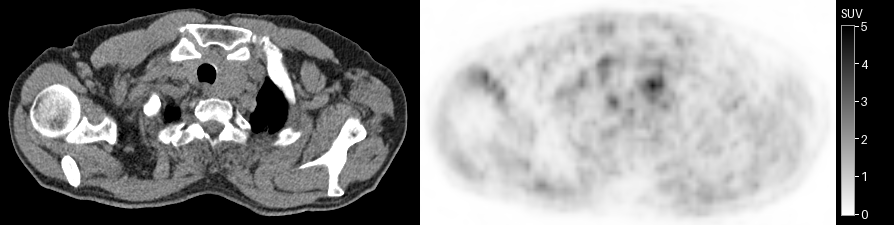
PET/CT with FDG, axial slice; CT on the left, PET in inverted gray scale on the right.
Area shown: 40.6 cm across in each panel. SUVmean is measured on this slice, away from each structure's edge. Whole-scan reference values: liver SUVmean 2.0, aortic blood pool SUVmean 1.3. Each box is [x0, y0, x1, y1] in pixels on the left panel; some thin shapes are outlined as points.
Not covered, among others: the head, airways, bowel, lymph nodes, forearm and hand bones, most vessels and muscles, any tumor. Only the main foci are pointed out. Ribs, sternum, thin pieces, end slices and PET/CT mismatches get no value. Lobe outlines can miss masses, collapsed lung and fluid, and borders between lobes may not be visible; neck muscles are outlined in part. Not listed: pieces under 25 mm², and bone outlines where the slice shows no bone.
The slice passes through the thoracic inlet.
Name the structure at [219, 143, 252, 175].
Left paraspinal muscles, mean SUV 0.9.
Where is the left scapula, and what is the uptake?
Outline 348,119 357,120 366,134 347,149 337,175 337,185 342,193 332,196 327,193 328,173 323,166 299,167 325,154; mean SUV 1.1.
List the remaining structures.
Right lobe of the thyroid: [185, 58, 206, 83]
Upper lobe of the right lung: [165, 108, 177, 119]
Right ribs: [144, 96, 160, 115] and [159, 122, 185, 142]
Right paraspinal muscles: [175, 142, 207, 172]; mean SUV 1.0
Left lobe of the thyroid: [207, 58, 231, 86]
Vertebrae (parts of two levels): [195, 99, 232, 121] and [173, 123, 203, 145] and [221, 123, 246, 142]; mean SUV 1.5
Left clavicle: [228, 46, 249, 60]
Left ribs: [265, 46, 294, 102] and [234, 113, 248, 128] and [275, 130, 298, 144]
Right clavicle: [169, 37, 200, 60]; mean SUV 1.0
Right scapula: [64, 115, 115, 144] and [62, 156, 80, 186]; mean SUV 0.8
Sternum: [186, 24, 250, 50]
Upper lobe of the left lung: [250, 80, 286, 132]; mean SUV 0.8, below the liver
Right humerus: [31, 85, 81, 136]; mean SUV 0.5
There is a focus of increased uptake in the lower neck or upper chest, left of the midline, next to the left lobe of the thyroid (SUV up to 4.6 here), at [224, 76, 243, 98]. There is a focus of increased uptake in the right arm or shoulder (SUV up to 3.2 here), at [63, 73, 67, 82].